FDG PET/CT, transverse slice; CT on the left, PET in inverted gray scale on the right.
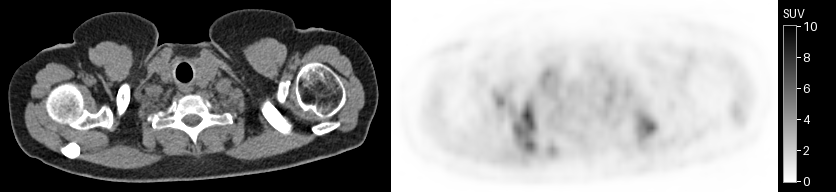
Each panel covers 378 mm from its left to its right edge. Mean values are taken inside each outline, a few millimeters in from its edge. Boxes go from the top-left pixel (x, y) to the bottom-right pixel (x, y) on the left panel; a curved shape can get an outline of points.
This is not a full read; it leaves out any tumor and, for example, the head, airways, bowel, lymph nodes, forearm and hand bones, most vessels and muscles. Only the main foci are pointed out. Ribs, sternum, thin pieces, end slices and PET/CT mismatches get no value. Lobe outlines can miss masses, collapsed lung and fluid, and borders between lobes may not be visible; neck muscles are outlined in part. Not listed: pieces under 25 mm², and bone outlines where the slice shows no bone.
The slice passes through the thoracic inlet.
The left lobe of the thyroid is at (196, 68) to (207, 87). Right lobe of the thyroid at (165, 72) to (171, 79). Left paraspinal muscles, (201, 127) to (226, 149), mean SUV 1.4. Right paraspinal muscles (159, 130) to (188, 151): mean SUV 1.6. Left clavicle (263, 103) to (292, 134): mean SUV 1.0. Right clavicle at (117, 85) to (129, 115). The left humerus is at (296, 63) to (345, 118), mean SUV 0.6. Right humerus (46, 83) to (85, 126): mean SUV 0.6. The left scapula is at (312, 119) to (337, 134) and (278, 82) to (288, 101). The right scapula is at (72, 106) to (113, 129) and (61, 142) to (79, 157), mean SUV 1.5. The vertebrae (parts of two levels) are at (179, 95) to (201, 102) and outline (198, 101) (210, 115) (228, 113) (231, 123) (204, 126) (195, 140) (177, 126) (153, 128) (156, 118) (174, 116) (179, 104), mean SUV 2.1.
A focus of increased uptake lies in the lower neck, right of the midline, at (123, 102) to (144, 152); SUV up to 7.9 here. There is a focus of increased uptake in the lower neck, left of the midline (SUV up to 6.0 here), at (248, 117) to (264, 136). Focal uptake in the lower neck, right of the midline, next to the right scapula and the right clavicle, at (106, 97) to (112, 105): SUV up to 4.6 here.